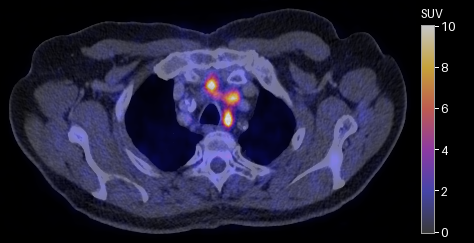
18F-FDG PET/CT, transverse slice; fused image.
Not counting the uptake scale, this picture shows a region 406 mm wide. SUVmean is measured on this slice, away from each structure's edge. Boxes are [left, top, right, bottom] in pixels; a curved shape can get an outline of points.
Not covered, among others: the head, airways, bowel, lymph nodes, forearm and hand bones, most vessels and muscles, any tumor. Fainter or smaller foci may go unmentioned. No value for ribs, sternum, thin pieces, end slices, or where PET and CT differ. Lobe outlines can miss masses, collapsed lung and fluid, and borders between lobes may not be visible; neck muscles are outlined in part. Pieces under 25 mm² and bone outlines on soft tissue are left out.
The slice passes through the chest.
[{"structure": "left upper lobe", "location": "[240, 90, 293, 163]", "uptake": "SUVmean 0.7"}, {"structure": "right upper lobe", "location": "[127, 78, 199, 169]", "uptake": "SUVmean 0.6"}, {"structure": "left deep back muscles", "location": "[225, 175, 253, 199]", "uptake": "SUVmean 1.2"}, {"structure": "right deep back muscles", "location": "[179, 177, 215, 200]", "uptake": "SUVmean 0.9"}, {"structure": "left clavicle", "location": "[228, 68, 247, 83]"}, {"structure": "right clavicle", "location": "[184, 69, 198, 81]"}, {"structure": "left scapula", "location": "outline 342,115 351,116 356,123 355,131 341,147 343,185 333,186 333,173 327,166 300,176 325,155 336,121", "uptake": "SUVmean 1.4"}, {"structure": "right scapula", "location": "outline 75,124 86,131 92,156 98,165 109,173 137,182 146,193 147,201 126,181 113,177 104,184 104,198 93,194 99,186 97,177 87,163 83,148 68,136", "uptake": "SUVmean 1.6"}, {"structure": "sternum", "location": "[185, 49, 245, 69]"}, {"structure": "vertebrae (parts of two levels)", "location": "[202, 130, 235, 146] and outline 205,151 229,152 237,164 249,169 255,177 248,179 231,173 222,181 219,190 204,174 185,177 185,172 202,162", "uptake": "SUVmean 1.6"}, {"structure": "right ribs", "location": "[153, 53, 189, 79] and [116, 89, 132, 120] and [186, 146, 201, 165] and [127, 151, 158, 176]"}, {"structure": "left ribs", "location": "outline 249,51 272,66 276,82 287,93 290,105 244,69 241,65 and [291, 129, 303, 150] and [234, 147, 269, 174]"}]
An area of increased uptake lies in the chest, near the midline, covering [203, 73, 240, 130]; peak above SUV 10, the top of the scale.